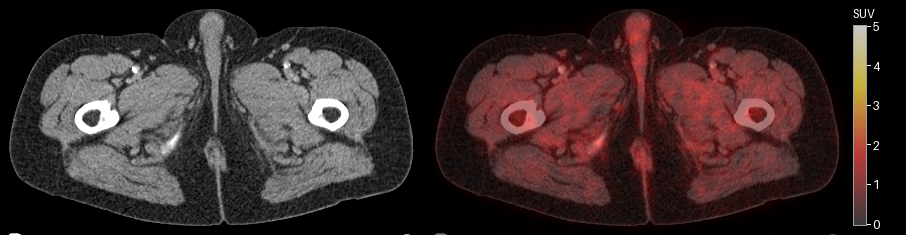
18F-FDG PET/CT, axial view; CT on the left, PET fused with CT on the right.
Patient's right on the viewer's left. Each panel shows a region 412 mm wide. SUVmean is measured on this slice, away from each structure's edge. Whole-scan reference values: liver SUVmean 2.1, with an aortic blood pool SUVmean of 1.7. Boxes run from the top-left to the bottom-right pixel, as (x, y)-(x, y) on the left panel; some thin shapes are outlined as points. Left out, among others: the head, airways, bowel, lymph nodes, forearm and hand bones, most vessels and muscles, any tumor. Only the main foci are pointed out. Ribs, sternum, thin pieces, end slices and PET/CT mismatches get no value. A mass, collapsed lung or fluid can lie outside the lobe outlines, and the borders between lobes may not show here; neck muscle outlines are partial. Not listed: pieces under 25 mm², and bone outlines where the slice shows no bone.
Upper thighs.
The left gluteus maximus is at (268, 143)-(367, 199), SUVmean 0.7. Right gluteus maximus, (69, 146)-(179, 201), SUVmean 0.7. Right inferior pubic (ischiopubic) ramus and ischium: (168, 134)-(177, 147). The left femur is at (308, 98)-(348, 130), SUVmean 1.1. Right femur, (75, 100)-(118, 133), SUVmean 1.1.